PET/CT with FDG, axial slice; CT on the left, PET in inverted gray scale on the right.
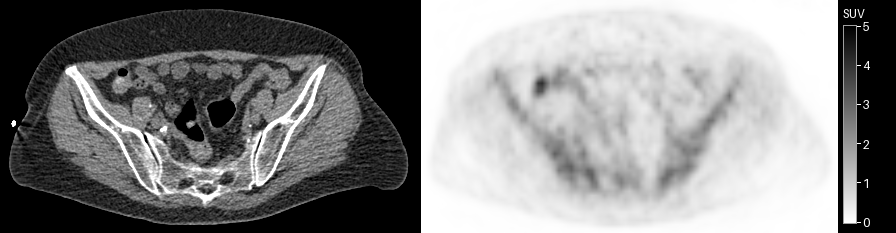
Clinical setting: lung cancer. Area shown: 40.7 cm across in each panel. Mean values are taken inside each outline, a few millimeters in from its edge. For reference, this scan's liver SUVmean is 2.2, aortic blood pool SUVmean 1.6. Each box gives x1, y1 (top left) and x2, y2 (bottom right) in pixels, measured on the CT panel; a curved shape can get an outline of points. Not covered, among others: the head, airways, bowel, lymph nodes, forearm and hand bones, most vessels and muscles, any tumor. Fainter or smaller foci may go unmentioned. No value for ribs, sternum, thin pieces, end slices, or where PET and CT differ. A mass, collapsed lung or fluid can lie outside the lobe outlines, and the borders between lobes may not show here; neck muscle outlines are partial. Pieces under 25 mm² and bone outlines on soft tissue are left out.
The slice passes through the pelvis.
| Structure | Location | Uptake |
|---|---|---|
| left iliac vein | x1=248 y1=111 x2=259 y2=124 | - |
| right iliac vein | x1=151 y1=115 x2=161 y2=127 | - |
| left paraspinal muscles | x1=219 y1=196 x2=239 y2=205 | - |
| right paraspinal muscles | x1=171 y1=192 x2=199 y2=205 | - |
| left gluteus maximus | outline 336,143 344,149 340,162 293,182 272,198 254,201 260,191 288,168 | mean SUV 0.5 |
| right gluteus maximus | outline 73,157 89,157 119,172 134,185 146,189 158,204 137,201 123,191 85,175 73,164 | mean SUV 0.6 |
| left gluteus medius | outline 339,80 346,83 355,103 352,128 341,138 317,145 303,155 285,161 297,140 327,107 328,95 | mean SUV 0.8 |
| right gluteus medius | x1=50 y1=94 x2=127 y2=168 | mean SUV 0.7 |
| left gluteus minimus | outline 327,74 335,75 338,81 330,89 315,118 303,130 294,133 297,123 304,118 316,98 319,82 | mean SUV 1.0 |
| right gluteus minimus | outline 70,83 78,91 86,110 109,132 113,141 108,141 80,118 68,91 | mean SUV 0.9 |
| left iliopsoas muscle | outline 314,63 315,70 283,114 268,118 254,107 254,99 260,91 266,89 275,99 295,85 | mean SUV 1.0 |
| right iliopsoas muscle | x1=96 y1=91 x2=152 y2=127 | mean SUV 0.8 |
| left iliac bone | outline 322,65 326,65 312,105 293,128 272,175 257,185 254,159 262,132 293,105 311,75 | mean SUV 2.1 |
| right iliac bone | outline 70,66 75,66 86,80 105,111 143,134 156,163 158,193 142,185 116,137 87,110 80,89 65,71 | mean SUV 2.2 |
| sacrum | outline 151,136 164,143 174,162 205,169 217,166 223,169 238,162 247,150 248,140 250,142 259,136 252,157 253,182 250,188 225,191 206,204 190,193 167,193 157,182 159,160 148,141 | mean SUV 2.2 |